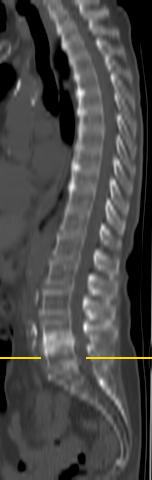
The yellow line on this side view shows where the following axial slice lies.
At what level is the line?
The slice is at L5.
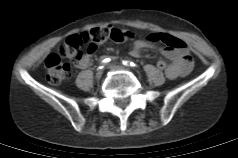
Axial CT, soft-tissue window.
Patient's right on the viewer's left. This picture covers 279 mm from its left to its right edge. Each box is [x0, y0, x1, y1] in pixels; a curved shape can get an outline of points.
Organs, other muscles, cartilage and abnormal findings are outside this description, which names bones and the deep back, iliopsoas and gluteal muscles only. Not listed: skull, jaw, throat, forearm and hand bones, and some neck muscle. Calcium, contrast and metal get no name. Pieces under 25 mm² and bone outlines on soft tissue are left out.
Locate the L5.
At [102, 71, 139, 97] and outline 133,97 140,102 141,106 135,108 127,116 125,128 121,129 120,118 109,111 103,111 103,108 110,102 114,107 124,110 130,105.
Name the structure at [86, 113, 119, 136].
Right paraspinal muscles.
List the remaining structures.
Left paraspinal muscles: [129, 111, 157, 134]
Left psoas muscle: [145, 66, 163, 85]
Left iliac bone: outline 210,67 214,70 211,76 205,83 188,92 170,119 164,123 162,108 166,96
Right psoas muscle: [76, 70, 93, 90]
Right gluteus medius: [37, 92, 63, 113]
Sacrum: [86, 98, 109, 107] and [148, 92, 157, 99]
Right iliac bone: outline 20,70 24,70 42,86 74,101 83,118 80,129 73,126 64,110 54,100 28,84